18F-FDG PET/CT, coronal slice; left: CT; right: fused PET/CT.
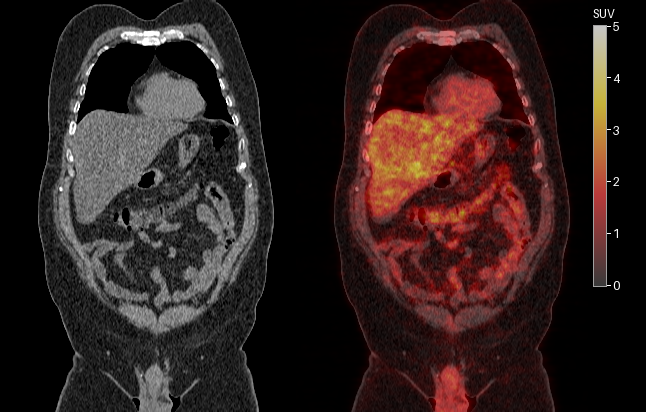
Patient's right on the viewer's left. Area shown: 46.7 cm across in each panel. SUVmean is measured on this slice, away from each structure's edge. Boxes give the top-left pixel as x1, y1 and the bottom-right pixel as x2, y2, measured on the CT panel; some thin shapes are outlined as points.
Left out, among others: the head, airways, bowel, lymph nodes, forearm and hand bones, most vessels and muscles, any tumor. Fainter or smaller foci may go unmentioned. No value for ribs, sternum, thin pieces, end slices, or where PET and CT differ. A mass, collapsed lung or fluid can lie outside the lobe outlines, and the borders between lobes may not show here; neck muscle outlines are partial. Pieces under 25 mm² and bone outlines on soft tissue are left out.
The plane lies in the front part of the trunk.
Structures:
- Liver: x1=71 y1=110 x2=187 y2=224; mean SUV 2.3
- Middle lobe of the right lung: x1=77 y1=81 x2=132 y2=121; mean SUV 0.5, well below the liver
- Upper lobe of the left lung: outline 183,41 191,43 203,52 203,55 214,67 219,93 225,103 231,123 219,117 215,119 205,117 207,101 202,95 198,82 164,65 157,57 155,51 161,45 182,43; mean SUV 0.5, well below the liver
- Upper lobe of the right lung: x1=85 y1=45 x2=153 y2=91; mean SUV 0.4, well below the liver
- Stomach with its contents: x1=177 y1=135 x2=199 y2=168 and x1=134 y1=167 x2=163 y2=188; mean SUV 1.2, below the liver
- Heart muscle: x1=167 y1=79 x2=204 y2=119; mean SUV 1.5, below the liver
- Left ventricle: x1=174 y1=84 x2=198 y2=113; mean SUV 1.7, below the liver
- Right ventricle: x1=137 y1=71 x2=175 y2=121; mean SUV 1.5, below the liver
- Sternum: x1=141 y1=32 x2=160 y2=44
- Right ribs: x1=99 y1=47 x2=106 y2=55 and x1=88 y1=66 x2=91 y2=74 and x1=81 y1=84 x2=84 y2=95 and x1=74 y1=103 x2=79 y2=111 and x1=69 y1=122 x2=75 y2=134 and x1=68 y1=150 x2=70 y2=158
- Left ribs: x1=197 y1=45 x2=204 y2=53 and x1=212 y1=60 x2=216 y2=68 and x1=219 y1=79 x2=222 y2=89 and x1=226 y1=97 x2=229 y2=106 and x1=232 y1=116 x2=237 y2=124 and x1=239 y1=139 x2=243 y2=149 and x1=240 y1=163 x2=243 y2=168